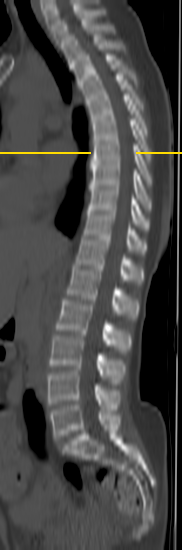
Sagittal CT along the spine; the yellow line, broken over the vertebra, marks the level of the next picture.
The slice is at T8.
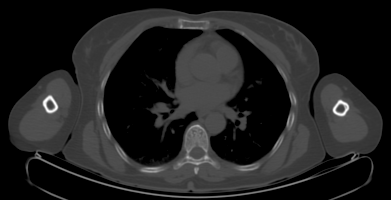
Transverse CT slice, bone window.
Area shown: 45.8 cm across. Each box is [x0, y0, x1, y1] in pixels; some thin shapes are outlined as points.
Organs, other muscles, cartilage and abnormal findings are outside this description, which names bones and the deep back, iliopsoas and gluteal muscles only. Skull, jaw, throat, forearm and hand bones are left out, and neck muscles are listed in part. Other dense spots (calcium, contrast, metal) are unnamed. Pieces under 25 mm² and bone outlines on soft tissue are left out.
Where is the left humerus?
At [332, 99, 348, 116].
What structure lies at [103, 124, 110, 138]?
Right 6th rib.
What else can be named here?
T8 vertebra: outline 193,125 203,128 208,147 205,151 194,146 188,155 196,160 207,155 218,163 218,168 208,162 187,162 174,169 174,164 186,155 185,134
Right 5th rib: [98, 102, 102, 117]
Right deep back muscles: [168, 165, 192, 178]
Left 6th rib: [287, 114, 292, 128]
Right 8th rib: [141, 167, 165, 172]
Left 8th rib: [234, 164, 257, 170]
Left 3rd rib: [242, 33, 253, 42]
Part of T7: [194, 166, 198, 173]
Left 4th rib: [278, 68, 286, 82]
Left 7th rib: [271, 137, 282, 155]
Right humerus: [43, 95, 57, 113]
Left deep back muscles: [200, 165, 227, 178]
Right 7th rib: [116, 145, 128, 162]
Sternum: [179, 19, 208, 28]
Left 5th rib: [290, 93, 295, 105]
Right 4th rib: [101, 73, 108, 90]